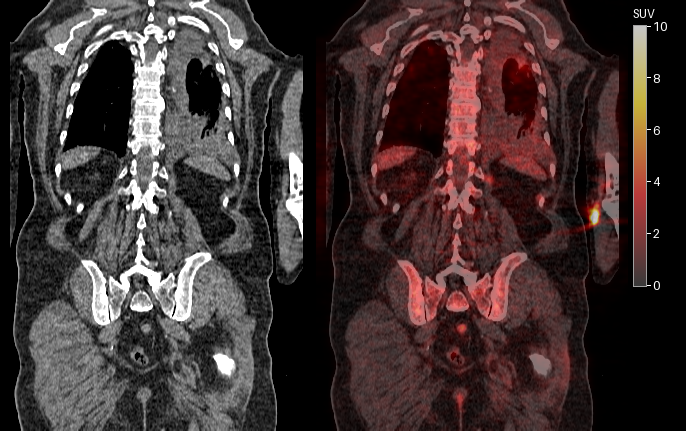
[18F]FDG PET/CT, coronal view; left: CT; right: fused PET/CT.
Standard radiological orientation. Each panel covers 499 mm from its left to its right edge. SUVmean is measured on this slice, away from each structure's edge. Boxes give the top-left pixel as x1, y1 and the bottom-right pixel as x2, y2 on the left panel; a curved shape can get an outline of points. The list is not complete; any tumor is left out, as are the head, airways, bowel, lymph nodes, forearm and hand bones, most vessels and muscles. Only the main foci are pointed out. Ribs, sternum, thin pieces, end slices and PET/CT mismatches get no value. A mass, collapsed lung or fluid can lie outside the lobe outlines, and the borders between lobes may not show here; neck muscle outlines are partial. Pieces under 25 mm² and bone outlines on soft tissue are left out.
The plane lies in the back part of the trunk.
| Structure | Location | Uptake |
|---|---|---|
| liver | x1=62 y1=148 x2=98 y2=168 | SUVmean about 2.6 |
| left lower lobe | x1=185 y1=69 x2=221 y2=138 | SUVmean about 1.2, below the liver |
| right lower lobe | x1=65 y1=58 x2=132 y2=156 | SUVmean about 0.8, well below the liver |
| left upper lobe | x1=185 y1=58 x2=201 y2=80 and x1=204 y1=66 x2=217 y2=78 | - |
| right upper lobe | x1=88 y1=41 x2=128 y2=74 | SUVmean about 1.3, below the liver |
| spleen | x1=185 y1=156 x2=229 y2=179 | SUVmean about 2.3, similar to the liver |
| left deep back muscles | x1=146 y1=212 x2=182 y2=265 and x1=155 y1=4 x2=172 y2=27 and x1=164 y1=208 x2=170 y2=211 | SUVmean about 1.1 |
| right deep back muscles | x1=96 y1=204 x2=135 y2=274 and x1=126 y1=7 x2=146 y2=31 | SUVmean about 0.9 |
| left gluteus maximus | x1=172 y1=379 x2=243 y2=430 and x1=233 y1=328 x2=248 y2=363 | SUVmean about 0.7 |
| right gluteus maximus | x1=32 y1=300 x2=120 y2=430 | SUVmean about 0.6 |
| left gluteus medius | x1=193 y1=262 x2=245 y2=340 | SUVmean about 0.8 |
| right gluteus medius | x1=68 y1=266 x2=92 y2=312 | SUVmean about 0.8 |
| left ilium | x1=172 y1=251 x2=209 y2=319 | SUVmean about 2.6 |
| right ilium | x1=82 y1=260 x2=109 y2=325 | SUVmean about 3.1 |
| sacrum | x1=150 y1=274 x2=173 y2=316 and x1=108 y1=277 x2=128 y2=319 and x1=130 y1=290 x2=151 y2=310 | SUVmean about 2.7 |
| left femur | x1=214 y1=352 x2=233 y2=376 | - |
| left humerus | x1=286 y1=152 x2=302 y2=211 | SUVmean about 1.1 |
| left scapula | outline 191,0 206,0 205,8 212,9 214,13 221,17 228,26 229,36 241,39 242,42 237,50 234,50 229,44 225,24 217,16 210,12 208,14 199,6 191,8 | SUVmean about 1.5 |
| right scapula | outline 93,9 104,9 104,12 100,16 93,18 90,23 87,21 73,29 72,38 68,41 63,53 55,50 55,45 64,43 69,38 70,30 73,26 82,21 87,21 93,16 | SUVmean about 1.6 |
| vertebrae (parts of 16 levels) | x1=148 y1=0 x2=154 y2=6 and x1=148 y1=13 x2=152 y2=21 and x1=168 y1=17 x2=173 y2=25 and x1=144 y1=24 x2=160 y2=35 and x1=129 y1=32 x2=147 y2=46 and x1=155 y1=36 x2=166 y2=42 and x1=140 y1=45 x2=143 y2=61 and x1=154 y1=52 x2=160 y2=70 and x1=136 y1=67 x2=160 y2=85 and x1=134 y1=84 x2=162 y2=104 and x1=133 y1=101 x2=163 y2=119 and x1=132 y1=120 x2=160 y2=136 and x1=131 y1=139 x2=159 y2=155 and x1=129 y1=161 x2=135 y2=173 and x1=152 y1=161 x2=157 y2=175 and x1=118 y1=180 x2=166 y2=211 and x1=126 y1=204 x2=128 y2=209 and x1=154 y1=204 x2=157 y2=213 and x1=136 y1=214 x2=144 y2=228 and x1=136 y1=232 x2=143 y2=246 and x1=135 y1=247 x2=147 y2=263 and x1=122 y1=264 x2=156 y2=280 | SUVmean about 2.8 |
| right ribs | x1=100 y1=26 x2=106 y2=33 and x1=109 y1=30 x2=124 y2=38 and x1=85 y1=41 x2=102 y2=57 and x1=131 y1=45 x2=134 y2=53 and x1=135 y1=60 x2=139 y2=70 and x1=77 y1=64 x2=87 y2=76 and x1=71 y1=82 x2=79 y2=95 and x1=66 y1=105 x2=72 y2=117 and x1=60 y1=131 x2=65 y2=143 and x1=127 y1=142 x2=129 y2=147 and x1=55 y1=163 x2=60 y2=175 and x1=121 y1=169 x2=125 y2=175 and x1=65 y1=193 x2=70 y2=203 and x1=77 y1=202 x2=82 y2=211 | - |
| left ribs | x1=180 y1=17 x2=207 y2=31 and x1=169 y1=30 x2=173 y2=38 and x1=208 y1=43 x2=217 y2=53 and x1=162 y1=47 x2=165 y2=59 and x1=216 y1=64 x2=223 y2=74 and x1=161 y1=66 x2=164 y2=74 and x1=222 y1=84 x2=228 y2=96 and x1=225 y1=107 x2=229 y2=119 and x1=228 y1=133 x2=232 y2=143 and x1=234 y1=163 x2=238 y2=175 and x1=160 y1=169 x2=166 y2=177 and x1=223 y1=197 x2=226 y2=205 | - |
There is a focus of increased uptake at the level of the abdomen, 22 cm left of the midline (peak over SUV 10, where the scale ends), at x1=272 y1=204 x2=283 y2=226. Focal uptake at the edge of the left upper lobe, at x1=203 y1=64 x2=209 y2=68: peak SUV 3.9 in this picture.